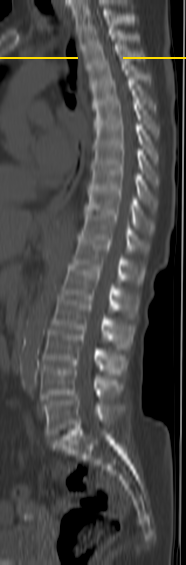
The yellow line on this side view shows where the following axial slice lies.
The line crosses the T3 vertebral body.
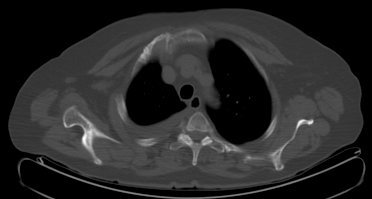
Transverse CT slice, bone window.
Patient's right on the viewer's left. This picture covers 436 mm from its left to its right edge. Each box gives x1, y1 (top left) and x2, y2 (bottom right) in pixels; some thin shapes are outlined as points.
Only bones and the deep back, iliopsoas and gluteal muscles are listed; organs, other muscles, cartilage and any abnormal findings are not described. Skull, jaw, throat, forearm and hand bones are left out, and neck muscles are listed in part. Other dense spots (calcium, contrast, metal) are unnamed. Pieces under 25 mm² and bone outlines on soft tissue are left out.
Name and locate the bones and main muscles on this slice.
T3 vertebra at x1=186 y1=112 x2=209 y2=131 and outline 183,136 194,143 208,142 199,149 195,164 192,163 192,149 180,139. Part of T4: x1=202 y1=137 x2=223 y2=152 and x1=170 y1=142 x2=181 y2=149. The left 2nd rib is at outline 235,39 246,44 252,50 252,54 264,68 267,81 251,59 234,42. The left 3rd rib is at x1=264 y1=117 x2=276 y2=139. Left 4th rib: x1=210 y1=129 x2=242 y2=151. The right 1st rib is at x1=132 y1=44 x2=151 y2=74. Right 2nd rib at x1=116 y1=97 x2=126 y2=121. The right 3rd rib is at x1=137 y1=138 x2=159 y2=145 and x1=178 y1=123 x2=182 y2=129. Sternum: x1=165 y1=28 x2=205 y2=49. Left scapula: outline 302,118 313,121 300,125 294,137 283,148 281,169 277,169 271,160 251,161 247,157 265,156 268,151 275,150 292,136 297,121. Right scapula at outline 74,106 95,123 101,133 110,138 99,137 93,142 93,151 100,163 95,162 81,144 83,129 79,125 66,127 63,123 65,111. Left deep back muscles at x1=200 y1=148 x2=223 y2=166. The right deep back muscles are at x1=160 y1=147 x2=190 y2=165.